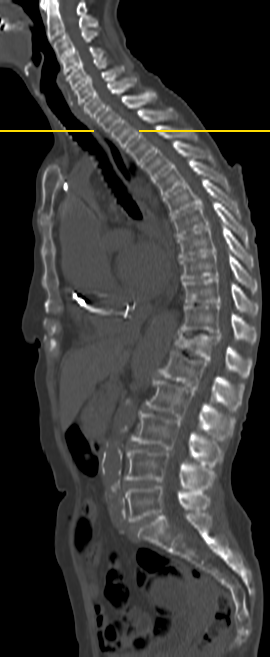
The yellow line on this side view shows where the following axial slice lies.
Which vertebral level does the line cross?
The slice is at T2.
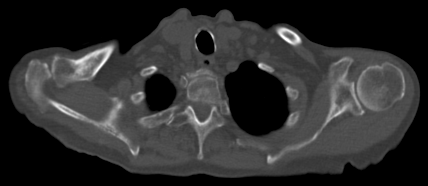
Axial CT, bone window.
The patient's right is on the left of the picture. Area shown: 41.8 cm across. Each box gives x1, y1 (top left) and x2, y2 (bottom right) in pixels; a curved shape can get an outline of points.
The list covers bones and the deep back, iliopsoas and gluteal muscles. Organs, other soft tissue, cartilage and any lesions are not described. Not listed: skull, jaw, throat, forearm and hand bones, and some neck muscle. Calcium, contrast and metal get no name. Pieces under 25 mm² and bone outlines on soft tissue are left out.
Structures:
Part of T1: x1=187 y1=68 x2=212 y2=78
T2 vertebra: x1=187 y1=77 x2=220 y2=103
Part of T3: outline 187,105 200,122 206,120 212,107 216,107 226,122 213,127 203,137 202,158 198,158 200,141 191,124 169,126 172,117 182,113
Left 1st rib: x1=258 y1=64 x2=272 y2=72
Left 2nd rib: x1=286 y1=87 x2=297 y2=100
Left 3rd rib: x1=286 y1=111 x2=299 y2=127 and x1=220 y1=101 x2=229 y2=112
Right 1st rib: x1=141 y1=67 x2=157 y2=75
Right 2nd rib: x1=132 y1=91 x2=143 y2=103 and x1=181 y1=78 x2=185 y2=85
Right 3rd rib: x1=138 y1=107 x2=177 y2=127
Left clavicle: x1=276 y1=27 x2=301 y2=46
Right clavicle: x1=50 y1=44 x2=114 y2=86
Left humerus: x1=356 y1=62 x2=404 y2=111
Left scapula: outline 343,57 352,59 347,73 355,83 364,112 358,116 346,112 331,119 310,143 285,153 272,164 267,163 271,155 287,145 308,139 320,128 329,104 330,68
Right scapula: outline 31,61 49,64 52,78 45,84 46,95 89,118 100,120 109,112 112,103 108,97 123,100 124,108 117,123 137,147 136,155 123,143 103,135 93,126 37,101 26,86
Left deep back muscles: x1=206 y1=130 x2=231 y2=156
Right deep back muscles: x1=166 y1=125 x2=196 y2=155